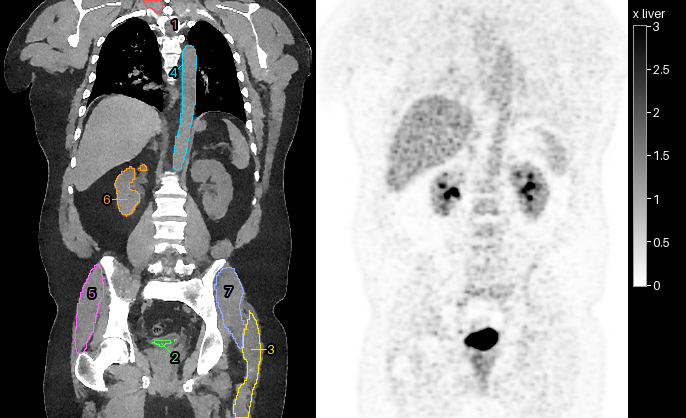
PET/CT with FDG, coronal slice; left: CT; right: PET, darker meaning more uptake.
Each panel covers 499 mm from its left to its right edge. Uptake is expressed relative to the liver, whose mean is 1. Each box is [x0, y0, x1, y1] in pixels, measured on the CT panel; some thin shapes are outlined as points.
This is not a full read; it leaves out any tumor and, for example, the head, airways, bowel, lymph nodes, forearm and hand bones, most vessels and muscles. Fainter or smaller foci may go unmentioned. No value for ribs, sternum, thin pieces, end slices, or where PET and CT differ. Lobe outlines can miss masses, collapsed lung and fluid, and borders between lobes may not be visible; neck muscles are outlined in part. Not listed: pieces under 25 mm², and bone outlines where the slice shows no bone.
The plane lies in the middle of the trunk.
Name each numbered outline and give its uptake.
1: right deep back muscles, mean uptake 0.3 times the liver's
2: urinary bladder
3: left gluteus maximus, mean uptake 0.2 times the liver's
4: aorta, mean uptake 0.8 times the liver's
5: right gluteus medius, mean uptake 0.2 times the liver's
6: right kidney, mean uptake 1.5 times the liver's
7: left gluteus medius, mean uptake 0.2 times the liver's
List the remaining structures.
Left adrenal gland: [192, 149, 196, 155]
Right adrenal gland: [147, 140, 156, 152]
Left kidney: [191, 158, 232, 218]; mean uptake 1.2 times the liver's
Liver: [74, 94, 157, 189]; here 1.0 times the whole liver's mean
Left lower lobe: [196, 51, 245, 120]; mean uptake 0.3 times the liver's
Right lower lobe: [87, 50, 162, 109]; mean uptake 0.4 times the liver's
Left upper lobe: [188, 20, 235, 72]; mean uptake 0.3 times the liver's
Right upper lobe: [96, 18, 157, 73]; mean uptake 0.3 times the liver's
Spleen: [224, 118, 249, 167]; mean uptake 0.7 times the liver's
Stomach: [196, 119, 205, 129]
Inferior vena cava: [154, 115, 160, 130]
Portal and splenic vein: [215, 141, 228, 145]
Left deep back muscles: [171, 0, 189, 14]; mean uptake 0.2 times the liver's
Right gluteus maximus: [86, 407, 92, 417]
Left gluteus minimus: [222, 329, 226, 336]
Right gluteus minimus: outline 104,302 107,302 106,326 96,346 85,352 96,332 97,320; mean uptake 0.3 times the liver's
Left psoas: [185, 198, 207, 254]; mean uptake 0.2 times the liver's
Right psoas: [129, 204, 154, 267]; mean uptake 0.2 times the liver's
Right iliopsoas: [115, 263, 134, 297]; mean uptake 0.2 times the liver's
Left ilium and acetabulum: [197, 258, 224, 373]; mean uptake 0.4 times the liver's
Left inferior pubic (ischiopubic) ramus and ischium: [183, 378, 193, 392]; mean uptake 0.2 times the liver's
Right ilium and acetabulum: outline 104,255 111,257 112,278 118,297 125,299 127,302 125,322 132,344 132,356 134,357 132,362 128,358 130,352 125,347 116,339 105,339 103,336 107,328 110,302 107,278 100,263 100,259; mean uptake 0.4 times the liver's
Right inferior pubic (ischiopubic) ramus: [142, 375, 148, 387]
Sacrum: [143, 278, 203, 313]; mean uptake 0.7 times the liver's
Right femur: [75, 337, 127, 389]; mean uptake 0.2 times the liver's
Left scapula: outline 250,3 256,3 258,5 257,8 249,14 249,18 251,19 251,24 254,26 256,35 253,32 250,20 243,13 240,13 236,10 242,11 243,13 249,9 and [257, 39, 265, 67] and [218, 4, 234, 9]; mean uptake 0.4 times the liver's
Right scapula: outline 73,0 80,0 81,7 85,9 96,6 88,9 80,18 78,23 78,39 76,40 75,47 68,42 68,36 76,32 77,21 79,20 79,10 and [106, 1, 117, 7] and [98, 3, 104, 7]; mean uptake 0.3 times the liver's
Vertebrae (parts of 11 levels): [163, 6, 171, 13] and outline 147,8 153,10 158,18 163,15 174,15 179,22 174,22 168,17 163,22 158,23 156,17 147,14 and [175, 21, 184, 32] and [159, 23, 167, 37] and [161, 38, 179, 52] and [163, 54, 179, 65] and [165, 68, 176, 79] and [155, 175, 185, 193] and [152, 198, 185, 214] and [154, 220, 185, 238] and [154, 243, 184, 252] and [175, 259, 193, 273] and [147, 262, 160, 272] and [163, 277, 168, 278]; mean uptake 0.7 times the liver's
Right ribs: outline 140,10 143,10 144,14 133,15 132,17 124,18 120,22 112,25 113,21 116,19 and [150, 24, 156, 29] and [97, 38, 103, 45] and [157, 38, 160, 43] and [92, 55, 97, 64] and [89, 73, 95, 82] and [83, 90, 89, 98] and [79, 106, 84, 117] and [74, 129, 79, 139] and [71, 158, 74, 167] and [68, 186, 72, 193]
Left ribs: [197, 10, 212, 18] and [186, 20, 194, 27] and [225, 34, 232, 44] and [179, 35, 183, 43] and [233, 54, 239, 64] and [237, 71, 243, 80] and [241, 88, 246, 97] and [244, 103, 249, 113] and [247, 121, 251, 132] and [250, 144, 255, 154] and [255, 171, 258, 180] and [252, 199, 255, 203]
On PET there is increased uptake at [148, 328, 181, 349], in or next to the urinary bladder (peak above 3 times the liver's mean, the top of the scale). On PET there is increased uptake at [200, 173, 203, 177] and [204, 173, 219, 200], in or next to the left kidney (highest among them: peak above 3 times the liver's mean, the top of the scale). On PET there is increased uptake at [122, 183, 129, 188] and [127, 186, 143, 200], in or next to the right kidney (highest among them: peak above 3 times the liver's mean, the top of the scale). The bladder's area of uptake on PET is larger than its outline on the CT.